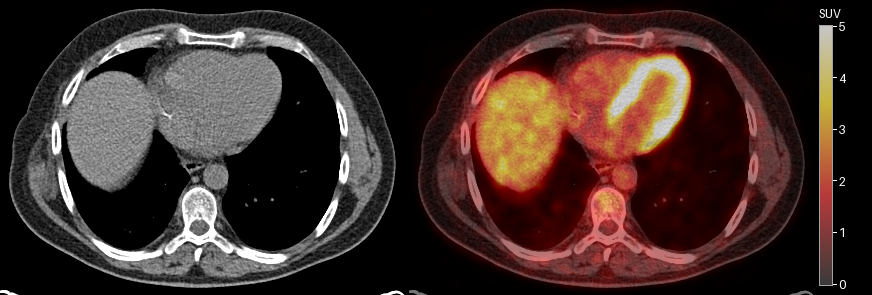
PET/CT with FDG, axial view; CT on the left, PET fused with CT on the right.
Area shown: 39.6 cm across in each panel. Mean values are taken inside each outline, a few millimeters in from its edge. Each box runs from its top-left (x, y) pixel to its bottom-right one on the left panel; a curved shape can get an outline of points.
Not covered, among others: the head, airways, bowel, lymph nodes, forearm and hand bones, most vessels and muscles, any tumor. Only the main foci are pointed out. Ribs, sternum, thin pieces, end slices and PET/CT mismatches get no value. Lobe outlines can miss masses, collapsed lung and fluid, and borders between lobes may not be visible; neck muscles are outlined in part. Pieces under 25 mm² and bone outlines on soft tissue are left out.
Level of the lung bases and upper abdomen.
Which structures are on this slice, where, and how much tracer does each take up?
On this slice:
- Liver: (66, 72) to (152, 186); SUVmean about 3.0
- Left lower lobe: (223, 135) to (339, 249); SUVmean about 0.5, well below the liver
- Right lower lobe: (62, 130) to (188, 248); SUVmean about 0.7, well below the liver
- Right middle lobe: (89, 49) to (155, 76)
- Left upper lobe: (249, 47) to (339, 151); SUVmean about 0.4, well below the liver
- Myocardium: outline (249, 55) (265, 55) (275, 61) (281, 70) (282, 94) (272, 119) (261, 134) (248, 145) (233, 148) (229, 143) (244, 137) (254, 128) (271, 99) (274, 89) (271, 70) (261, 62) (248, 63) (236, 73) (224, 96) (207, 110) (202, 119) (200, 107) (223, 73); over SUV 5, where the scale ends
- Left atrium: (188, 123) to (228, 154); SUVmean about 2.2, below the liver
- Right atrium: (154, 90) to (198, 146); SUVmean about 1.8, below the liver
- Left ventricle: (203, 63) to (273, 142); SUVmean about 2.9, similar to the liver
- Right ventricle: (163, 50) to (244, 111); SUVmean about 2.1, below the liver
- Aorta: (203, 164) to (228, 189); SUVmean about 1.9, below the liver
- Left deep back muscles: (203, 246) to (247, 273); SUVmean about 1.0
- Right deep back muscles: (153, 244) to (193, 268); SUVmean about 1.0
- Sternum: (185, 32) to (233, 46)
- Vertebrae (parts of two levels): outline (196, 187) (212, 193) (216, 207) (212, 226) (232, 246) (230, 253) (212, 240) (202, 243) (185, 240) (172, 253) (166, 253) (166, 244) (185, 228) (183, 197) and (196, 247) to (201, 259); SUVmean about 2.1
- Right ribs: (100, 44) to (122, 63) and (63, 70) to (82, 105) and (52, 123) to (59, 154) and (59, 170) to (73, 211) and outline (96, 241) (122, 252) (153, 251) (160, 247) (162, 250) (158, 256) (135, 260) (119, 259) (106, 254)
- Left ribs: (296, 43) to (307, 52) and (337, 103) to (347, 136) and (339, 155) to (347, 183) and (316, 201) to (336, 236) and (234, 246) to (284, 262)